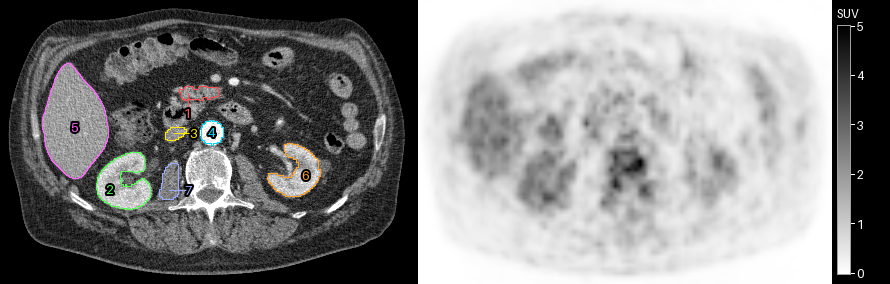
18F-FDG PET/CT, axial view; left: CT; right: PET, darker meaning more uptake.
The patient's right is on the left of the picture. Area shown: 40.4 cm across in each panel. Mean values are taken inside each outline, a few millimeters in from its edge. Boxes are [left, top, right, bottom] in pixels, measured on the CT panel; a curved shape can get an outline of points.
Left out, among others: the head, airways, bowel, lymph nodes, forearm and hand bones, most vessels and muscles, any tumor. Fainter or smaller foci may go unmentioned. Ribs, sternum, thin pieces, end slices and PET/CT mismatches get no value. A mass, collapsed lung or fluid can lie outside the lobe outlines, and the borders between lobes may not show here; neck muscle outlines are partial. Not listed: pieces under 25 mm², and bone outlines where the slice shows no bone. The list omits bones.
Abdominal level.
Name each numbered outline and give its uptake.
1: pancreas, SUVmean 1.5, below the liver
2: right kidney, SUVmean 2.4, similar to the liver
3: inferior vena cava
4: aorta, SUVmean 2.0, similar to the liver
5: liver, SUVmean 2.2
6: left kidney, SUVmean 1.9, similar to the liver
7: right psoas, SUVmean 0.8
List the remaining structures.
Left deep back muscles: [219, 209, 289, 250]; SUVmean 0.8
Right deep back muscles: [134, 214, 205, 251]; SUVmean 0.8
Left psoas: [236, 157, 263, 197]; SUVmean 0.9